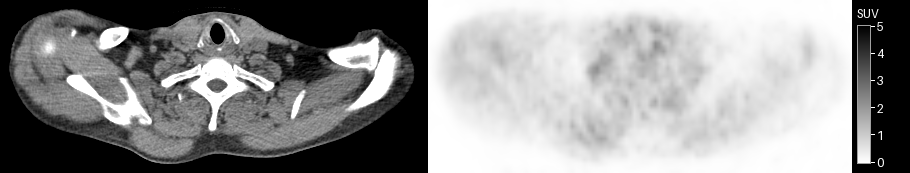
PET/CT with FDG, axial slice; left: CT; right: PET, darker meaning more uptake.
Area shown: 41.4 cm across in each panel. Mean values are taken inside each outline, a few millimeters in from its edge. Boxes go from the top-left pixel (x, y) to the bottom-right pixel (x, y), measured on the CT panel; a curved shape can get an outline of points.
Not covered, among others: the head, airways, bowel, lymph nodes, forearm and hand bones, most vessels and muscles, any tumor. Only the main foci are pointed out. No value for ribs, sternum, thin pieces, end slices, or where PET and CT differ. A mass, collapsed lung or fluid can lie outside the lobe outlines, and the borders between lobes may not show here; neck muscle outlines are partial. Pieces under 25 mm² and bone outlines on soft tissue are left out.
Lower neck and top of the chest.
| Structure | Location | Uptake |
|---|---|---|
| left deep back muscles | (222, 97) to (255, 128) | SUVmean about 0.9 |
| right deep back muscles | (176, 96) to (209, 127) | SUVmean about 1.0 |
| left clavicle | (328, 39) to (377, 69) | SUVmean about 0.5 |
| right clavicle | (97, 27) to (128, 49) | SUVmean about 0.6 |
| right humerus | (38, 34) to (61, 62) | - |
| left scapula | outline (387, 50) (397, 57) (388, 90) (375, 100) (349, 109) (373, 81) (378, 59) and (292, 96) to (301, 116) | - |
| right scapula | outline (70, 75) (82, 76) (100, 96) (113, 103) (127, 100) (122, 81) (132, 86) (149, 121) (141, 123) (137, 116) (132, 116) (125, 124) (110, 119) (95, 98) (67, 82) (66, 77) and (77, 34) to (103, 53) | SUVmean about 0.7 |
| vertebra | outline (213, 60) (229, 65) (233, 76) (249, 88) (234, 92) (219, 103) (215, 127) (210, 128) (213, 118) (210, 100) (188, 85) (198, 79) (203, 66) | SUVmean about 1.1 |
| right rib | (162, 65) to (199, 86) | - |
| left rib | outline (236, 66) (248, 73) (268, 80) (272, 83) (272, 87) (265, 90) (251, 80) (239, 76) (235, 71) | - |